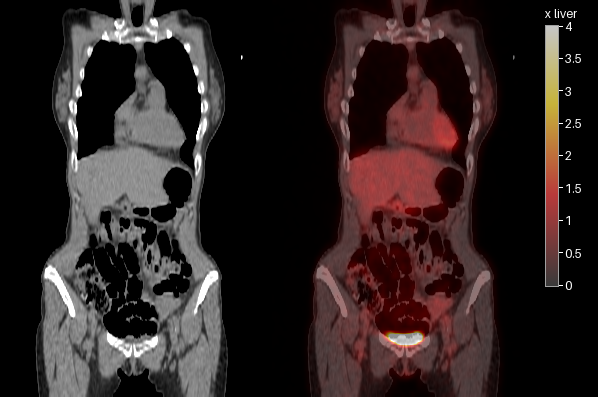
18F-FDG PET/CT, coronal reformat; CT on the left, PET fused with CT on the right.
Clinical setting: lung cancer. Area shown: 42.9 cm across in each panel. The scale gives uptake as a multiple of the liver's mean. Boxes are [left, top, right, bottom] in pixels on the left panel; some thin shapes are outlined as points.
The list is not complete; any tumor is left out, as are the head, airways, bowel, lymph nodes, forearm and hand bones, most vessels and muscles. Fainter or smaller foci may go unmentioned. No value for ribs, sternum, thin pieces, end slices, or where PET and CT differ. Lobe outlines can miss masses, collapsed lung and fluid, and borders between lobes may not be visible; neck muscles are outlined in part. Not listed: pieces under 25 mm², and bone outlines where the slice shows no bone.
The plane lies in the front part of the trunk.
The bladder is at [126, 338, 143, 343]. The liver is at [75, 147, 171, 224], here 1.0 times the whole liver's mean. Lower lobe of the left lung: [187, 138, 195, 152] and [188, 159, 193, 165]. The lower lobe of the right lung is at [78, 128, 87, 137] and [78, 150, 83, 155]. The middle lobe of the right lung is at [77, 91, 124, 152], about 0.2 x liver. Upper lobe of the left lung, [145, 38, 200, 140], about 0.2 x liver. The upper lobe of the right lung is at [81, 41, 134, 96], about 0.2 x liver. The heart muscle is at [155, 116, 184, 146]. The right atrium is at [115, 97, 132, 133], about 0.7 x liver. The left ventricle is at [165, 122, 180, 143]. Right ventricle, [128, 94, 167, 146], about 0.8 x liver. Aorta at [135, 66, 146, 80] and [138, 84, 144, 93]. The left external iliac or femoral artery is at [173, 316, 178, 333]. Left femoral artery at [179, 338, 182, 349]. Right external iliac or femoral artery at [89, 309, 93, 318]. The left femoral vein is at [170, 325, 177, 346]. Right external iliac or femoral vein at [89, 319, 96, 343]. Pulmonary artery: [150, 81, 164, 96]. Left gluteus medius: [209, 303, 215, 315]. The right gluteus medius is at [46, 297, 52, 318]. Left gluteus minimus: [205, 288, 214, 305]. Right gluteus minimus: [51, 284, 63, 315]. Left iliopsoas muscle [180, 284, 200, 343]: about 0.3 x liver. The right iliopsoas muscle is at [70, 291, 88, 343], about 0.4 x liver. Left iliac bone outline 209,272 216,272 216,280 212,280 211,283 208,284 205,296 201,302 198,302 201,288 203,287 206,275 208,275: about 0.4 x liver. Left pubis, [133, 338, 156, 355], about 0.8 x liver. The right iliac bone is at outline 48,266 51,269 55,269 58,277 61,278 63,287 73,306 74,315 70,315 67,303 64,302 57,284 50,280 49,277 45,277 45,269, about 0.5 x liver. Right pubis [108, 334, 131, 355]: about 0.7 x liver. Left clavicle: [151, 22, 156, 27]. Right clavicle at [115, 22, 123, 30]. Sternum at [119, 25, 156, 43]. Right ribs at [103, 31, 107, 40] and [88, 47, 91, 55] and [81, 69, 83, 77] and [76, 88, 80, 96] and [70, 100, 76, 115] and [69, 122, 77, 140] and [72, 150, 76, 162]. The left ribs are at [167, 31, 170, 37] and [185, 44, 189, 52] and [193, 66, 197, 74] and [198, 84, 203, 93] and [201, 103, 206, 112] and [196, 119, 205, 140].
On PET there is increased uptake at [113, 331, 151, 346], in or next to the bladder (peak above the display maximum of 4 x liver).